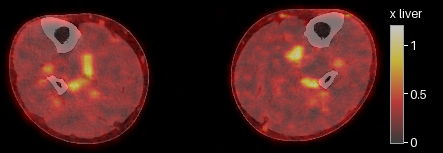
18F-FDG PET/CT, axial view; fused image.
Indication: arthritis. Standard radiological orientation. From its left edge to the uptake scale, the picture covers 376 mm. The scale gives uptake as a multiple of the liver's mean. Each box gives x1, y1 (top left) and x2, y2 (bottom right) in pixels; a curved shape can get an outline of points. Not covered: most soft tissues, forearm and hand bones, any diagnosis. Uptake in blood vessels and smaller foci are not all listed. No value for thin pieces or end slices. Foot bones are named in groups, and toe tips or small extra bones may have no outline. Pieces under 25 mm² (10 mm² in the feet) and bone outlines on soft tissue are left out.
Lower legs.
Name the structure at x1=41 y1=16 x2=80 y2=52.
Right tibia, about 0.1 x liver.
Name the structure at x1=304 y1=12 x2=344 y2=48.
Left tibia, about 0.1 x liver.
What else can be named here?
Right fibula: x1=49 y1=75 x2=66 y2=94
Left fibula: x1=319 y1=70 x2=337 y2=88
There is a focus of increased uptake in the left lower leg, next to the left fibula (up to 1.1 x liver), at x1=303 y1=80 x2=316 y2=86. A blood vessel, other physiologic uptake, inflammation or a lesion can look like this.